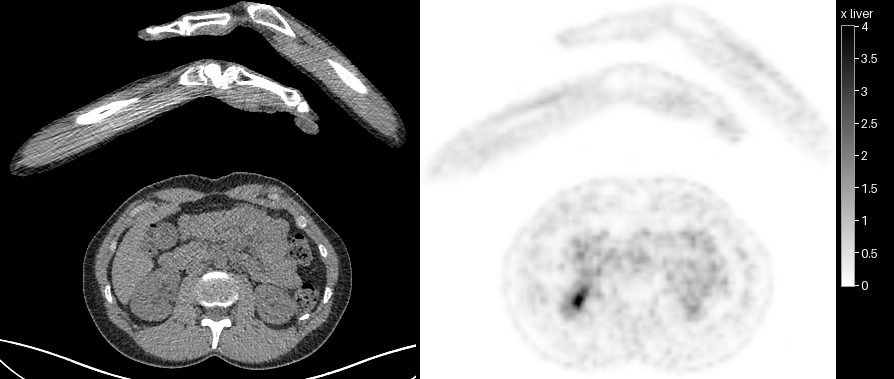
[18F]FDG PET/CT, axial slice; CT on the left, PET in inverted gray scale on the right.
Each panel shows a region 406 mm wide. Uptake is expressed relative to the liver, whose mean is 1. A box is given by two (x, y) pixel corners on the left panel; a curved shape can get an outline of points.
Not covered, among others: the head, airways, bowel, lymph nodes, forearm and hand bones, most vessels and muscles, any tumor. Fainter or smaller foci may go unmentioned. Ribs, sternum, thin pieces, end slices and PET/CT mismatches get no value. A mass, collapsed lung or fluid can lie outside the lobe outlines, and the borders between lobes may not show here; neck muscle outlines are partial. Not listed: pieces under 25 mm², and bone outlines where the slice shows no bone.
Abdomen.
Gallbladder (148, 222)-(177, 249): about 0.7 x liver. The left kidney is at (257, 286)-(294, 324). Right kidney: (129, 273)-(171, 321). Liver at outline (164, 204) (176, 204) (180, 209) (152, 223) (145, 231) (142, 246) (153, 259) (153, 267) (140, 280) (127, 304) (121, 304) (111, 281) (112, 260) (118, 245) (138, 217). The pancreas is at (183, 243)-(196, 253). The aorta is at (214, 256)-(226, 269). IVC: (186, 260)-(203, 273). Left paraspinal muscles, (222, 324)-(292, 359), about 0.2 x liver. Right paraspinal muscles, (139, 324)-(210, 357), about 0.3 x liver. The left psoas muscle is at (239, 278)-(252, 314), about 0.3 x liver. Right psoas muscle, (176, 277)-(193, 313), about 0.5 x liver. Vertebrae (parts of two levels) at (203, 272)-(227, 280) and outline (203, 318) (216, 323) (222, 320) (230, 321) (230, 325) (225, 325) (219, 332) (216, 347) (213, 347) (213, 331) (209, 325) (202, 325). Right rib at (105, 286)-(112, 300). Left ribs: (319, 244)-(326, 256) and (323, 288)-(330, 300) and (300, 314)-(309, 319).
On PET there is increased uptake at (151, 287)-(167, 309), in or next to the right kidney (peak above the display maximum of 4 x liver).